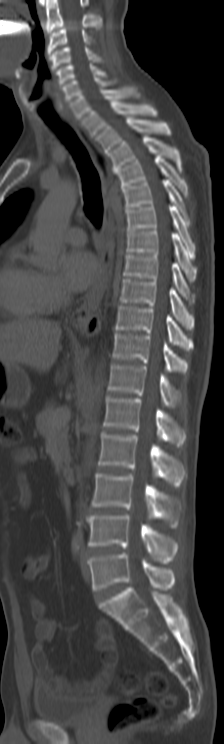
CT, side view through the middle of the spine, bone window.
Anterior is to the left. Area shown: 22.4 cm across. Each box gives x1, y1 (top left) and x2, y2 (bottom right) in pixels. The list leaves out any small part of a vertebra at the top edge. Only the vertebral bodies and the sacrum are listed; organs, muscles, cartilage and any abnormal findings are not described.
The vertebral bodies shown are:
- C2: x1=46 y1=0 x2=63 y2=32 (only partly shown)
- C3: x1=50 y1=31 x2=66 y2=46
- C4: x1=53 y1=50 x2=70 y2=64
- C5: x1=58 y1=67 x2=73 y2=81
- C6: x1=65 y1=83 x2=79 y2=95
- C7: x1=71 y1=97 x2=88 y2=115
- T1: x1=84 y1=114 x2=102 y2=132
- T2: x1=100 y1=129 x2=118 y2=148
- T3: x1=111 y1=145 x2=132 y2=165
- T4: x1=117 y1=165 x2=143 y2=185
- T5: x1=124 y1=185 x2=152 y2=206
- T6: x1=127 y1=207 x2=156 y2=229
- T7: x1=127 y1=233 x2=157 y2=251
- T8: x1=125 y1=258 x2=157 y2=278
- T9: x1=122 y1=282 x2=156 y2=302
- T10: x1=116 y1=308 x2=153 y2=330
- T11: x1=113 y1=336 x2=150 y2=359
- T12: x1=109 y1=366 x2=146 y2=392
- L1: x1=105 y1=399 x2=139 y2=428
- L2: x1=100 y1=435 x2=136 y2=465
- L3: x1=92 y1=474 x2=132 y2=506
- L4: x1=89 y1=516 x2=127 y2=545
- L5: x1=89 y1=555 x2=129 y2=589
- Sacrum and coccyx: x1=98 y1=585 x2=200 y2=722